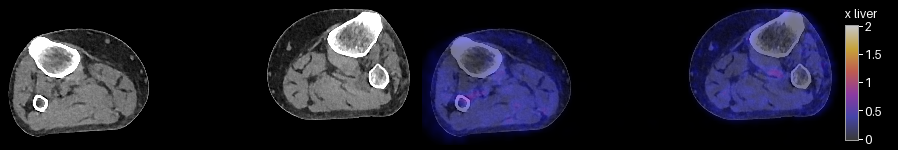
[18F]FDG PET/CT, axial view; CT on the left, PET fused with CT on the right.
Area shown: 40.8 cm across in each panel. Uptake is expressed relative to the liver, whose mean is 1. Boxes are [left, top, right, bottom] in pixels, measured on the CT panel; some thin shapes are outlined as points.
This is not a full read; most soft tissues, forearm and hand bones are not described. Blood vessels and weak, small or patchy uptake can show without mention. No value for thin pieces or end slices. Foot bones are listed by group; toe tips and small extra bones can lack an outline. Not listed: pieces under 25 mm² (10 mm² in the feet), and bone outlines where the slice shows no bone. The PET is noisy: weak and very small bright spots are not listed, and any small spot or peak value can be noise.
The slice passes through the lower legs.
[{"structure": "left fibula", "location": "[369, 64, 388, 88]", "uptake": "mean uptake 0.1 times the liver's"}, {"structure": "right fibula", "location": "[33, 93, 47, 111]"}, {"structure": "left tibia", "location": "[328, 10, 382, 57]", "uptake": "mean uptake 0.1 times the liver's"}, {"structure": "right tibia", "location": "[28, 35, 79, 77]", "uptake": "mean uptake 0.1 times the liver's"}]